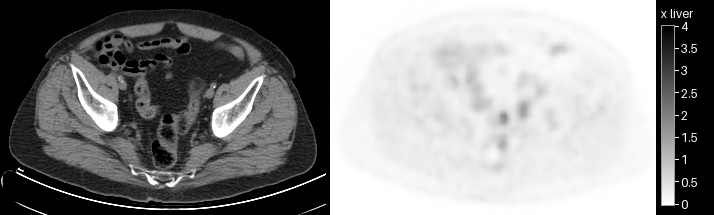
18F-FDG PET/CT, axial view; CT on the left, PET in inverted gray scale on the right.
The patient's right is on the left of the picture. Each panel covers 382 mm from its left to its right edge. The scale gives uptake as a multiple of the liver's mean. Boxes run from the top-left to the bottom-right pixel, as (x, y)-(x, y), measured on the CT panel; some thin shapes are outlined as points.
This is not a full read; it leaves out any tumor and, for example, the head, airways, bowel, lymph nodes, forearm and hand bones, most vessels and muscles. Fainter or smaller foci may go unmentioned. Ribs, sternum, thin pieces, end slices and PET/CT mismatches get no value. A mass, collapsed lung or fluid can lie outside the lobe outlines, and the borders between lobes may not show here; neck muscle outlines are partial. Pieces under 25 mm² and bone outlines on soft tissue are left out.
The slice passes through the pelvis.
Structures:
Left external iliac artery: (210, 83)-(216, 88)
Right external iliac artery: (117, 76)-(122, 81)
Left external iliac vein: (205, 88)-(213, 98)
Right iliac vein: (119, 81)-(126, 89)
Left gluteus maximus: (195, 146)-(284, 184); mean uptake 0.2 times the liver's
Right gluteus maximus: (40, 130)-(130, 181); mean uptake 0.3 times the liver's
Left gluteus medius: (226, 88)-(293, 150); mean uptake 0.3 times the liver's
Right gluteus medius: (38, 74)-(76, 133); mean uptake 0.3 times the liver's
Left gluteus minimus: outline (267, 83) (275, 83) (278, 88) (266, 112) (251, 127) (237, 133) (236, 129) (253, 110) (260, 91); mean uptake 0.3 times the liver's
Right gluteus minimus: outline (60, 69) (68, 72) (76, 99) (95, 126) (80, 120) (67, 105) (61, 89); mean uptake 0.4 times the liver's
Left iliopsoas: (213, 68)-(260, 106); mean uptake 0.3 times the liver's
Right iliopsoas: (74, 58)-(117, 100); mean uptake 0.4 times the liver's
Left ilium: outline (260, 76) (263, 76) (262, 82) (246, 116) (229, 133) (217, 136) (212, 127) (213, 112) (238, 98); mean uptake 0.4 times the liver's
Right ilium: outline (71, 65) (80, 71) (94, 92) (116, 107) (117, 120) (113, 129) (105, 130) (100, 127) (85, 110) (78, 95); mean uptake 0.5 times the liver's
Sacrum: outline (130, 165) (150, 172) (183, 174) (194, 170) (194, 173) (191, 177) (183, 176) (169, 186) (163, 179) (158, 179) (153, 184) (143, 173) (134, 174)